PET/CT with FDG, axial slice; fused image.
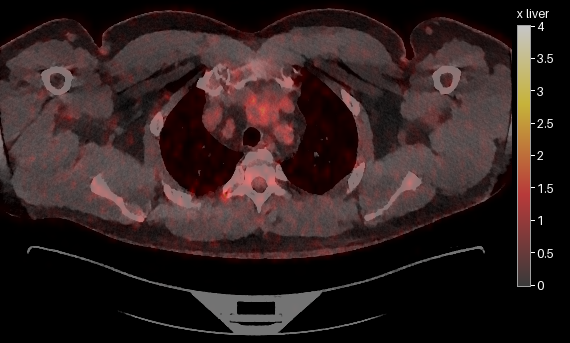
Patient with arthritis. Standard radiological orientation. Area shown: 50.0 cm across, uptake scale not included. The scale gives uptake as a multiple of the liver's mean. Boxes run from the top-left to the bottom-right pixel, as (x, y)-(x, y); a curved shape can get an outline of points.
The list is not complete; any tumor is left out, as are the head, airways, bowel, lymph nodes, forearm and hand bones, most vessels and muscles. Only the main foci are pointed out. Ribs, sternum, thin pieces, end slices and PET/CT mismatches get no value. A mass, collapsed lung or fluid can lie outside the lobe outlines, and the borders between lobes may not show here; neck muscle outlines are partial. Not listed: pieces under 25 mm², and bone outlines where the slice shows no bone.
Thoracic level.
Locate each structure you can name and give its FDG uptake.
Structures:
Left upper lobe: (282, 74)-(358, 193); mean uptake 0.3 times the liver's
Right upper lobe: (159, 87)-(241, 195); mean uptake 0.3 times the liver's
Aorta: (253, 104)-(272, 121)
Left deep back muscles: (264, 197)-(297, 227); mean uptake 0.3 times the liver's
Right deep back muscles: (217, 199)-(254, 228); mean uptake 0.3 times the liver's
Left humerus: (433, 64)-(461, 92); mean uptake 0.3 times the liver's
Right humerus: (41, 65)-(71, 93); mean uptake 0.2 times the liver's
Left scapula: outline (408, 173) (413, 173) (420, 179) (417, 189) (405, 190) (386, 210) (372, 219) (367, 219) (367, 214) (375, 213) (387, 206) (391, 197) (404, 183); mean uptake 0.6 times the liver's
Right scapula: outline (96, 176) (102, 177) (109, 190) (122, 200) (130, 213) (142, 216) (142, 219) (135, 221) (129, 218) (114, 201) (95, 195) (90, 190) (90, 182); mean uptake 0.6 times the liver's
Sternum: (222, 58)-(284, 88)
Vertebrae (parts of two levels): (244, 150)-(271, 163) and (238, 160)-(280, 212); mean uptake 0.7 times the liver's
Right ribs: (197, 65)-(223, 95) and (151, 112)-(162, 133) and (223, 167)-(242, 191) and (163, 183)-(202, 207)
Left ribs: (340, 88)-(359, 113) and (351, 162)-(365, 187) and (276, 167)-(286, 180)
There is a focus of increased uptake in the chest, right of the midline, next to the right deep back muscles and a right rib (peak uptake 1.8 times the liver's mean), at (222, 191)-(228, 199).